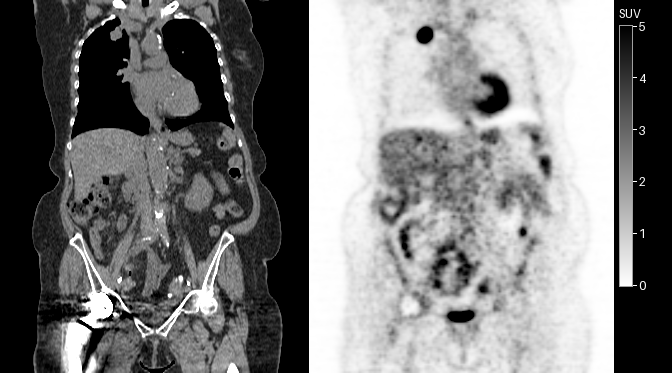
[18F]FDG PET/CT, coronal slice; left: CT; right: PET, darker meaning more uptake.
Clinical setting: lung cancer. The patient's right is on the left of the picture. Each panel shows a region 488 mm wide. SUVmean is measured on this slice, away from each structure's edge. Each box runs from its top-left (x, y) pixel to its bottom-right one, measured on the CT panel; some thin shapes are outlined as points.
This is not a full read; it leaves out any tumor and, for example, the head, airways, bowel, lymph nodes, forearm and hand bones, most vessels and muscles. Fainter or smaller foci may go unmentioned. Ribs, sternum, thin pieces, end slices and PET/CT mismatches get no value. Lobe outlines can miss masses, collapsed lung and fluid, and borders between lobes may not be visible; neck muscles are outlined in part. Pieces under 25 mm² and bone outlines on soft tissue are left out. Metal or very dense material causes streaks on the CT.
The plane lies in the middle of the trunk.
Left adrenal gland at (169, 146) to (182, 164). Urinary bladder (135, 302) to (173, 321): peak over SUV 5, where the scale ends. The left kidney is at (184, 172) to (212, 211), SUVmean about 2.8. Liver, (71, 129) to (143, 198), SUVmean about 2.7. Left lower lobe outline (212, 82) (221, 82) (221, 91) (226, 101) (226, 110) (232, 126) (226, 125) (221, 121) (196, 121) (195, 123) (181, 126) (177, 130) (171, 130) (165, 120) (177, 122) (178, 120) (185, 120) (198, 112) (202, 108) (202, 99) (199, 98) (197, 92): SUVmean about 0.4. Right lower lobe, (72, 84) to (148, 136), SUVmean about 0.5. Right middle lobe (78, 66) to (128, 89): SUVmean about 0.6. The left upper lobe is at (162, 19) to (220, 91), SUVmean about 0.6. Right upper lobe (79, 19) to (128, 68): SUVmean about 0.5. Pancreas at (189, 150) to (199, 155). The spleen is at (222, 129) to (234, 138). The stomach is at (169, 131) to (192, 145), SUVmean about 3.4. Left thyroid lobe: (144, 2) to (155, 20). Right thyroid lobe at (130, 0) to (143, 20). Myocardium outline (175, 79) (187, 79) (191, 82) (199, 99) (197, 110) (185, 117) (174, 117) (161, 108) (161, 105) (163, 105) (172, 111) (185, 111) (191, 104) (188, 88) (182, 83) (174, 81): over SUV 5, where the scale ends. The left atrium is at (135, 71) to (171, 102), SUVmean about 2.0. Right atrium: (136, 97) to (148, 110). Left ventricle, (163, 82) to (190, 110), SUVmean about 4.3. Aorta (149, 133) to (166, 192) and (141, 34) to (159, 53) and (157, 214) to (163, 224): SUVmean about 2.4. Left common iliac artery: (160, 225) to (168, 246). Left iliac artery at (186, 276) to (189, 284). Right iliac artery: (129, 238) to (151, 252). Right external iliac artery: (118, 276) to (121, 282). Left common iliac vein: (150, 229) to (156, 239). Left external iliac or femoral vein at (184, 285) to (189, 291). Right common iliac vein at (139, 227) to (150, 235). The right external iliac or femoral vein is at (116, 283) to (121, 290). Inferior vena cava (132, 141) to (150, 220) and (137, 105) to (147, 113): SUVmean about 2.7. Pulmonary artery (141, 52) to (166, 66): SUVmean about 2.0. Left gluteus medius (226, 246) to (241, 288): SUVmean about 0.9. Right gluteus medius, (59, 253) to (77, 293), SUVmean about 1.0. Left gluteus minimus (216, 255) to (231, 293): SUVmean about 1.0. The right gluteus minimus is at (75, 249) to (88, 291), SUVmean about 1.0. Left iliopsoas, (183, 240) to (218, 286) and (210, 306) to (224, 331), SUVmean about 1.2. Right iliopsoas outline (132, 223) (131, 241) (126, 251) (126, 258) (117, 272) (112, 288) (108, 288) (102, 277) (97, 273) (87, 249) (95, 261) (107, 266) (123, 232): SUVmean about 1.2. The left hip bone is at outline (224, 231) (232, 234) (232, 241) (222, 249) (218, 257) (217, 269) (212, 283) (212, 293) (201, 298) (196, 312) (184, 312) (183, 310) (179, 312) (170, 329) (166, 332) (166, 336) (158, 335) (156, 330) (172, 316) (172, 313) (185, 299) (186, 294) (194, 289) (202, 288) (204, 277) (207, 275) (207, 270) (218, 252) (219, 242), SUVmean about 2.1. Right hip bone, outline (76, 232) (79, 232) (81, 236) (83, 246) (96, 273) (105, 286) (119, 296) (119, 299) (127, 309) (119, 312) (117, 316) (112, 314) (103, 316) (103, 309) (90, 303) (89, 294) (92, 291) (92, 285) (90, 284) (86, 264) (78, 249) (70, 243), SUVmean about 1.9. Right pubic bone (135, 319) to (152, 336): SUVmean about 2.1. Left clavicle at (161, 2) to (177, 16). Right clavicle at (113, 0) to (124, 8). The left femur is at (199, 296) to (217, 314) and (227, 362) to (237, 372), SUVmean about 0.9. Right femur, (78, 296) to (111, 344) and (68, 352) to (81, 372), SUVmean about 0.8. Right ribs at (101, 15) to (113, 25) and (88, 28) to (93, 35) and (78, 39) to (83, 46) and (76, 51) to (79, 57) and (75, 66) to (77, 72) and (75, 81) to (78, 87) and (75, 97) to (77, 106) and (70, 118) to (74, 126) and (67, 142) to (70, 149) and (69, 171) to (71, 175). The left ribs are at (174, 13) to (188, 18) and (200, 22) to (206, 27) and (210, 34) to (215, 38) and (215, 43) to (220, 50) and (218, 58) to (221, 65) and (221, 75) to (225, 83) and (224, 92) to (229, 100) and (230, 114) to (234, 121) and (238, 141) to (240, 145).
On PET there is increased uptake at (138, 311) to (164, 321), in or next to the urinary bladder (peak over SUV 5, where the scale ends).
A focus of increased uptake lies in the right lung field, in or next to the right upper lobe, at (107, 26) to (123, 42); peak over SUV 5, where the scale ends. There is a focus of increased uptake in the right iliac artery (peak over SUV 5, where the scale ends), at (129, 244) to (144, 252). There is a focus of increased uptake at the edge of the spleen (peak SUV 4.6 in this picture), at (223, 135) to (228, 140).
There is increased uptake outside the named organs at (149, 253) to (162, 275), (91, 231) to (100, 256), (123, 259) to (137, 273), (232, 159) to (239, 171), (125, 279) to (130, 288) and (170, 285) to (177, 291) (highest among them: peak over SUV 5, where the scale ends).